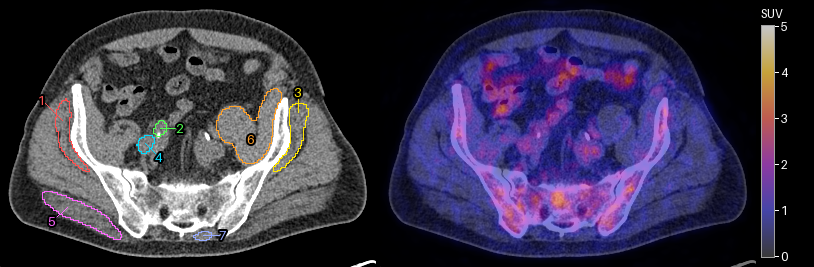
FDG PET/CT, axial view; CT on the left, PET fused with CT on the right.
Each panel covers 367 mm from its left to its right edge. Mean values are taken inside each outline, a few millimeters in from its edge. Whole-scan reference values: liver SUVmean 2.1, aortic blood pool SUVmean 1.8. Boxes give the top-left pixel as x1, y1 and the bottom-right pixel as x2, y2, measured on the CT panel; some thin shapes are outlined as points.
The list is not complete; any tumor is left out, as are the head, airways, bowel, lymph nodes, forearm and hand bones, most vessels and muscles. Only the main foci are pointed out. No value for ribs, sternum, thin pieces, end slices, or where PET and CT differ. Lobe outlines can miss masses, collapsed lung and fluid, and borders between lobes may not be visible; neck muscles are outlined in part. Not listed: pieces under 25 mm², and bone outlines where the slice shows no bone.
The slice passes through the pelvis.
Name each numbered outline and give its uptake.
1: right gluteus minimus, SUVmean 0.9
2: right iliac artery
3: left gluteus minimus, SUVmean 0.9
4: right iliac vein, SUVmean 1.9, similar to the liver
5: right gluteus maximus, SUVmean 0.6
6: left iliopsoas, SUVmean 0.9
7: left deep back muscles
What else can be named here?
Left iliac artery: x1=209 y1=128 x2=218 y2=137
Left iliac vein: x1=196 y1=140 x2=224 y2=157; SUVmean 1.9, similar to the liver
Right deep back muscles: x1=152 y1=228 x2=174 y2=240
Left gluteus maximus: outline 315,189 328,192 328,202 323,207 279,220 249,236 242,234 259,212; SUVmean 0.6
Left gluteus medius: outline 309,109 315,109 323,118 334,149 335,170 326,179 281,194 258,207 256,198 262,189 306,147; SUVmean 0.7
Right gluteus medius: outline 47,109 55,112 57,150 70,166 103,189 111,200 111,207 101,207 80,194 47,185 33,176 30,146 36,123; SUVmean 0.8
Right iliopsoas: x1=85 y1=101 x2=138 y2=163; SUVmean 1.2
Left ilium: outline 282,98 286,98 288,103 288,147 261,181 243,222 231,233 221,234 218,228 235,197 238,175 261,160 269,150 276,109; SUVmean 1.8
Right ilium: outline 75,84 80,84 87,147 105,164 124,171 129,197 143,212 148,225 140,237 133,236 119,224 118,209 112,197 98,174 73,147 75,109 72,88; SUVmean 1.9
Sacrum: x1=124 y1=171 x2=237 y2=236; SUVmean 1.9